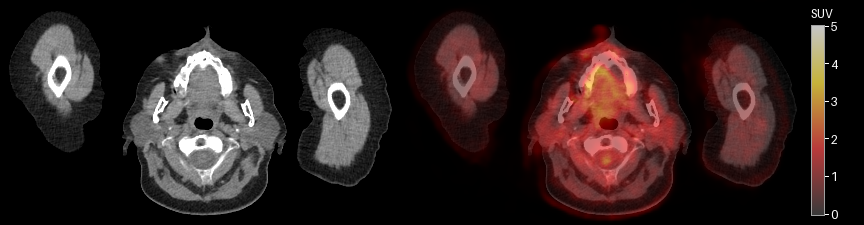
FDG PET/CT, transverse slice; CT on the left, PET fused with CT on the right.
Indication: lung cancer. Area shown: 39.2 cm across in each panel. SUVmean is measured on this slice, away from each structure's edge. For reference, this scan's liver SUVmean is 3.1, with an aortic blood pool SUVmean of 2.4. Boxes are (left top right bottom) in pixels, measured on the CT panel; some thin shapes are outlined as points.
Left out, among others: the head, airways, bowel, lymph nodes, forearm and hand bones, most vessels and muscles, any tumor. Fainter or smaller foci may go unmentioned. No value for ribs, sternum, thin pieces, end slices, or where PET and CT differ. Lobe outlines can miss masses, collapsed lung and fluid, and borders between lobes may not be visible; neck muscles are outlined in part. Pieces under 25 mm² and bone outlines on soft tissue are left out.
Level of the upper cervical spine.
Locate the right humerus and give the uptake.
At (48 54 70 95); SUVmean 0.6.
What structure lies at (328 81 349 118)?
Left humerus, SUVmean 0.7.
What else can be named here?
Cervical vertebrae (parts of two levels): (187 135 213 152) and (162 137 171 145) and (179 137 190 152) and (212 138 221 151) and (212 139 238 169) and (202 169 212 181)